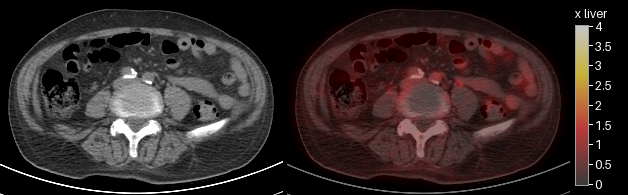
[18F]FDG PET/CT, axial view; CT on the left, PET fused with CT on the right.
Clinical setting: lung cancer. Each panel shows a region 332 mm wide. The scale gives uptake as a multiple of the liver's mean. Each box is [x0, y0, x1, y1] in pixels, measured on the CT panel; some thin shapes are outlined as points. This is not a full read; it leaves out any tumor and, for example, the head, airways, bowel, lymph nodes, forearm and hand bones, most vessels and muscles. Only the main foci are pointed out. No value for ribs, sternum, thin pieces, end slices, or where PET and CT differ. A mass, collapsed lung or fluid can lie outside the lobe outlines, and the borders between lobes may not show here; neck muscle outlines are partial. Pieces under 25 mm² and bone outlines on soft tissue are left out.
Lower abdomen, at the iliac crests.
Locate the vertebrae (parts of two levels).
At [110, 119, 122, 134] and [150, 121, 160, 131] and outline 122,123 134,133 147,126 155,129 155,132 146,134 137,141 135,156 130,154 129,139 123,132 118,131.
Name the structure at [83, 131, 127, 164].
Right deep back muscles, mean uptake 0.4 times the liver's.
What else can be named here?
Left common iliac artery: [142, 73, 153, 84]
Left common iliac vein: [128, 80, 139, 84]
Right psoas: [87, 91, 109, 117]; mean uptake 0.4 times the liver's
Right common iliac artery: [121, 67, 136, 78]
Left ilium: [189, 120, 226, 136]
Right common iliac vein: [113, 78, 125, 88]
Left psoas: [165, 86, 188, 118]; mean uptake 0.3 times the liver's
Left deep back muscles: [141, 134, 184, 166]; mean uptake 0.3 times the liver's